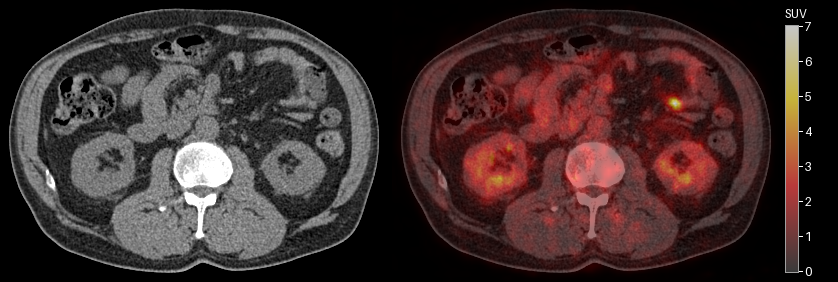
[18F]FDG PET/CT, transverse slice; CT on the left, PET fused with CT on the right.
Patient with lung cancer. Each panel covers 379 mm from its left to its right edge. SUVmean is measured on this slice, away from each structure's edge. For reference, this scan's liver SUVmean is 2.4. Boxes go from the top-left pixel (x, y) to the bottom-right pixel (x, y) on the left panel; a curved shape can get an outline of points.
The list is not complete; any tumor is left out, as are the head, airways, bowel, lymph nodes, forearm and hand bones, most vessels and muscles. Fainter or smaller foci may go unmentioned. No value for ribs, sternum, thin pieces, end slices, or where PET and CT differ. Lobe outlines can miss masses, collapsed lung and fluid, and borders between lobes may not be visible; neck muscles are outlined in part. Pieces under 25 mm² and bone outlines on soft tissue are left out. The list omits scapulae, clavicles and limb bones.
The slice passes through the abdomen.
Left kidney, (261, 140) to (325, 193), SUVmean about 2.4, similar to the liver. Right kidney, (72, 133) to (134, 196), SUVmean about 2.5, similar to the liver. The aorta is at (195, 116) to (219, 138), SUVmean about 1.7, below the liver. Inferior vena cava: (168, 122) to (190, 138). Left deep back muscles, (206, 205) to (280, 253), SUVmean about 0.9. Right deep back muscles, (118, 208) to (194, 255), SUVmean about 0.8. Left psoas, (231, 151) to (253, 195), SUVmean about 0.9. Right psoas, (149, 151) to (171, 198), SUVmean about 0.9. Vertebra, (174, 143) to (231, 185) and outline (186, 193) (193, 194) (200, 199) (214, 196) (213, 204) (206, 205) (203, 210) (200, 228) (202, 236) (199, 238) (195, 235) (198, 230) (198, 208) (186, 201), SUVmean about 1.8. The right rib is at (46, 170) to (54, 187).
On PET there is increased uptake at (102, 177) to (110, 182), in or next to the right kidney (peak SUV 4.8 in this picture).
There is also increased uptake at (277, 98) to (287, 108) (peak over SUV 7, where the scale ends), outside the named organs.